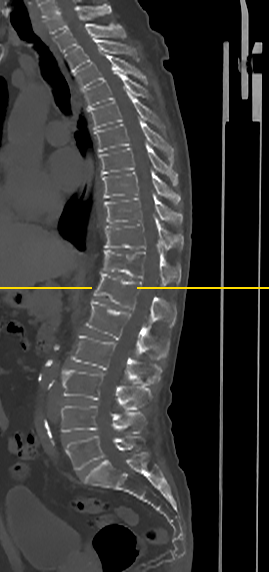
The yellow line on this side view shows where the following axial slice lies.
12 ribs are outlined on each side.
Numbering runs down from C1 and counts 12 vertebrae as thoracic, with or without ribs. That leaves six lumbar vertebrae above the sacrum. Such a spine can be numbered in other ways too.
Level: L1.
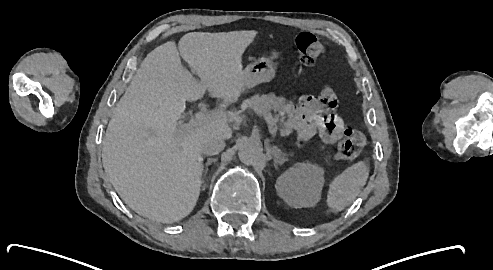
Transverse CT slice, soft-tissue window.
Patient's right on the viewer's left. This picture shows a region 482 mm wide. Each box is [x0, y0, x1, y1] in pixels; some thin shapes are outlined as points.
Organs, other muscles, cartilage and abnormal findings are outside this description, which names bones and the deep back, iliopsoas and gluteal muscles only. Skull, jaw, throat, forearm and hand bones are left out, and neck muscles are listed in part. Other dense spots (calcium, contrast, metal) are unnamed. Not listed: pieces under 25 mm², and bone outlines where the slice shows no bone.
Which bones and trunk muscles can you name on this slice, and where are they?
[{"structure": "L1 vertebra", "location": "[211, 166, 259, 241]"}, {"structure": "left 8th rib", "location": "[367, 87, 371, 97]"}, {"structure": "left 9th rib", "location": "[367, 109, 375, 125]"}, {"structure": "left 10th rib", "location": "[376, 143, 381, 160]"}, {"structure": "left 11th rib", "location": "[346, 198, 361, 217]"}, {"structure": "left 12th rib", "location": "[292, 229, 314, 235]"}, {"structure": "right 8th rib", "location": "[122, 60, 129, 80]"}, {"structure": "right 9th rib", "location": "[107, 91, 115, 105]"}, {"structure": "right 10th rib", "location": "[96, 126, 101, 143]"}, {"structure": "right 11th rib", "location": "[112, 192, 131, 217]"}, {"structure": "right 12th rib", "location": "[165, 226, 182, 233]"}, {"structure": "left humerus", "location": "[455, 93, 492, 152]"}, {"structure": "right humerus", "location": "[13, 70, 53, 118]"}, {"structure": "left deep back muscles", "location": "[244, 231, 304, 251]"}, {"structure": "right deep back muscles", "location": "[169, 226, 228, 250]"}]